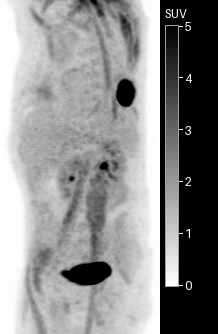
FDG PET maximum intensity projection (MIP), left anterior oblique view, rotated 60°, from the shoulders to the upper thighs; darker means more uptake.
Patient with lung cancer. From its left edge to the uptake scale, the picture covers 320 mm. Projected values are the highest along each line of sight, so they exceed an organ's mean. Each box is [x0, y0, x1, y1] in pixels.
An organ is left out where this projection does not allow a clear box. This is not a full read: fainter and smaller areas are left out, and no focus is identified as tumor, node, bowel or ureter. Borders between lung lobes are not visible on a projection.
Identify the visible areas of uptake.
[{"structure": "liver", "location": "[18, 106, 94, 193]", "uptake": "projected value about SUV 1.7"}, {"structure": "left kidney", "location": "[89, 132, 130, 196]", "uptake": "peak above SUV 5, the top of the scale"}, {"structure": "right kidney", "location": "[53, 147, 93, 208]", "uptake": "peak above SUV 5, the top of the scale"}, {"structure": "urinary bladder", "location": "[54, 257, 114, 288]", "uptake": "peak above SUV 5, the top of the scale"}]
An area of increased uptake lies in the chest, left of the midline, covering [115, 77, 137, 108]; peak above SUV 5, the top of the scale. Increased uptake over the left deep back muscles covers [89, 0, 130, 21] (peak above SUV 5, the top of the scale). An area of increased uptake lies in the left arm or shoulder, covering [116, 10, 140, 63]; peak SUV 4.6 in this picture. A focus of increased uptake lies over the right deep back muscles, at [78, 0, 93, 13]; peak SUV 4.5 in this picture. A focus of increased uptake lies in the lower neck, left of the midline, at [68, 4, 83, 15]; peak SUV 3.8 in this picture. Focal uptake over the left deep back muscles, at [111, 96, 118, 108]: peak SUV 3.4 in this picture.